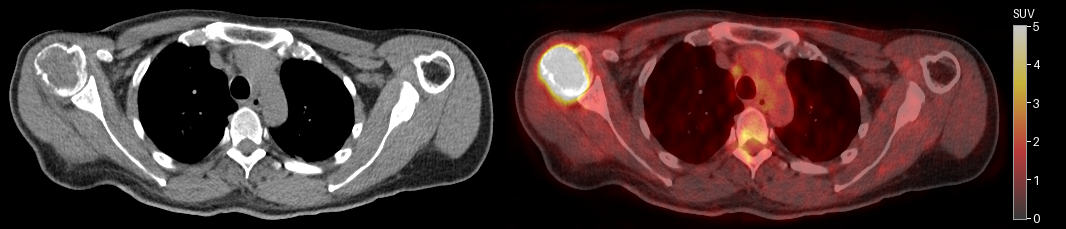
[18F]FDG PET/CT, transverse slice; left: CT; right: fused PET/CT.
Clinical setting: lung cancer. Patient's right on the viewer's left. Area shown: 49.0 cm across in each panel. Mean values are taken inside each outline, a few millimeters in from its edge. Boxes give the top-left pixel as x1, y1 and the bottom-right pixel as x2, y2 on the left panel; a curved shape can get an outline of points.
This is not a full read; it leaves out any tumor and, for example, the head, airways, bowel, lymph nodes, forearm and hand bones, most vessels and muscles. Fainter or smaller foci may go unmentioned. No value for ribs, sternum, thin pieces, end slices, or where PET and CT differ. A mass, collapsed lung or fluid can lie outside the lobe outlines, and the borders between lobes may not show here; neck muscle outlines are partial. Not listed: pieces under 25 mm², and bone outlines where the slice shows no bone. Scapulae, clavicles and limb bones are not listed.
The slice passes through the chest.
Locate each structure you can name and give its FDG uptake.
The upper lobe of the left lung is at x1=270 y1=60 x2=352 y2=160, mean SUV 0.7. Upper lobe of the right lung, x1=139 y1=44 x2=235 y2=162, mean SUV 0.6. Aorta x1=243 y1=52 x2=288 y2=125: mean SUV 1.7. The left paraspinal muscles are at x1=252 y1=160 x2=285 y2=188, mean SUV 0.8. Right paraspinal muscles x1=209 y1=160 x2=243 y2=187: mean SUV 0.8. The sternum is at x1=216 y1=22 x2=284 y2=48. Vertebrae (parts of two levels), x1=235 y1=107 x2=251 y2=114 and x1=230 y1=112 x2=262 y2=145 and outline 230,149 234,149 244,157 249,157 259,149 265,154 252,164 246,176 243,164 227,154, mean SUV 2.7. Right ribs at x1=178 y1=31 x2=195 y2=45 and x1=133 y1=60 x2=149 y2=85 and x1=135 y1=120 x2=143 y2=137 and x1=222 y1=129 x2=228 y2=142 and x1=153 y1=152 x2=174 y2=166. The left ribs are at x1=299 y1=42 x2=321 y2=62 and x1=344 y1=77 x2=354 y2=96 and x1=352 y1=124 x2=360 y2=137 and x1=335 y1=149 x2=349 y2=162 and x1=285 y1=161 x2=318 y2=172.
An area of increased uptake lies at the level of the chest, 18 cm right of the midline, covering x1=32 y1=45 x2=83 y2=104; peak above the display maximum of SUV 5.